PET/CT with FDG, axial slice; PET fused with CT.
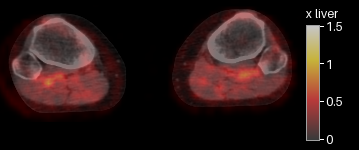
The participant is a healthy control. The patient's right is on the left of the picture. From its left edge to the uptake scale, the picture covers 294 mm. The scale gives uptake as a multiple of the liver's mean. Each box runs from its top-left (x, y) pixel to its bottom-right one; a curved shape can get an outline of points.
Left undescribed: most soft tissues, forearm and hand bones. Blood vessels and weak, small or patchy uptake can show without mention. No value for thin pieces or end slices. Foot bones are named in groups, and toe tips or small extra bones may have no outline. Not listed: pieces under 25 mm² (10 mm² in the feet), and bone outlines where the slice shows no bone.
Knee region.
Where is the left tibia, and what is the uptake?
At (207, 12) to (265, 63); about 0.1 x liver.
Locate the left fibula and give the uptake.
At (259, 48) to (285, 73); about 0.1 x liver.
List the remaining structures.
Right fibula: (13, 52) to (41, 79); about 0.1 x liver
Right tibia: (30, 18) to (94, 69); about 0.1 x liver